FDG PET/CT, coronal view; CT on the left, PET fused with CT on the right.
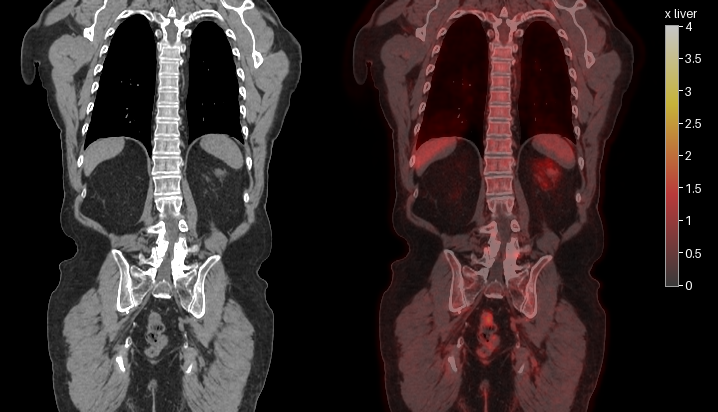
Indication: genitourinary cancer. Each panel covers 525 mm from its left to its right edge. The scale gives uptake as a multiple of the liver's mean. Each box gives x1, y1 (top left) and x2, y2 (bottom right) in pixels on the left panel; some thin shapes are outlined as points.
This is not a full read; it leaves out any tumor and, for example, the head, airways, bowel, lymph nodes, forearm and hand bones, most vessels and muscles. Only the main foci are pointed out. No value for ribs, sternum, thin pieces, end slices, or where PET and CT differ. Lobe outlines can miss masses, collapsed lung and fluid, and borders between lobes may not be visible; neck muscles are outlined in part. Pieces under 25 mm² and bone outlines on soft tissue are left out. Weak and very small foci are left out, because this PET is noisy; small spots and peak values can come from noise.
The plane lies in the back part of the trunk.
The left kidney is at x1=214 y1=169 x2=224 y2=176. Liver, x1=83 y1=136 x2=125 y2=175, here 0.9 times the whole liver's mean. Left lower lobe x1=186 y1=44 x2=242 y2=141: mean uptake 0.3 times the liver's. The right lower lobe is at x1=84 y1=59 x2=155 y2=154, mean uptake 0.3 times the liver's. Left upper lobe, x1=190 y1=21 x2=231 y2=56, mean uptake 0.3 times the liver's. Right upper lobe x1=102 y1=15 x2=154 y2=74: mean uptake 0.3 times the liver's. Spleen x1=198 y1=135 x2=242 y2=168: mean uptake 0.7 times the liver's. The left deep back muscles are at x1=175 y1=0 x2=193 y2=15, mean uptake 0.5 times the liver's. Right deep back muscles x1=149 y1=0 x2=168 y2=15: mean uptake 0.5 times the liver's. Left gluteus maximus, x1=185 y1=302 x2=252 y2=411, mean uptake 0.4 times the liver's. The right gluteus maximus is at x1=64 y1=290 x2=126 y2=411, mean uptake 0.4 times the liver's. The left gluteus medius is at x1=206 y1=264 x2=228 y2=330, mean uptake 0.3 times the liver's. Right gluteus medius, x1=97 y1=255 x2=117 y2=322, mean uptake 0.3 times the liver's. Left psoas, x1=184 y1=185 x2=198 y2=229, mean uptake 0.4 times the liver's. Right psoas x1=142 y1=186 x2=151 y2=223: mean uptake 0.3 times the liver's. Left ilium, outline 213,255 219,255 219,260 206,273 203,283 205,310 201,317 196,317 189,311 193,303 198,271 208,258, mean uptake 0.7 times the liver's. Left ischium: x1=185 y1=362 x2=193 y2=374. Left hip bone: x1=184 y1=343 x2=187 y2=348. Right ilium, x1=111 y1=249 x2=132 y2=313, mean uptake 0.6 times the liver's. The right ischium is at x1=116 y1=353 x2=125 y2=371. The right hip bone is at x1=124 y1=339 x2=129 y2=348. The sacrum is at x1=130 y1=265 x2=171 y2=305 and x1=173 y1=270 x2=196 y2=311, mean uptake 0.5 times the liver's. The left scapula is at outline 221,0 224,0 228,6 234,7 241,6 245,0 250,0 253,3 251,8 242,12 242,18 253,34 255,49 259,51 262,57 260,65 256,68 252,55 253,40 249,29 243,24 238,13 232,8 226,8, mean uptake 0.5 times the liver's. Right scapula outline 103,0 107,0 103,8 100,9 96,15 93,36 90,40 85,37 84,31 85,28 88,28 93,24 93,15 95,15 97,10 103,6: mean uptake 0.5 times the liver's. Vertebrae (parts of 16 levels) x1=167 y1=7 x2=175 y2=17 and x1=155 y1=13 x2=168 y2=25 and x1=175 y1=13 x2=190 y2=27 and x1=174 y1=28 x2=183 y2=44 and x1=161 y1=29 x2=169 y2=44 and x1=160 y1=47 x2=179 y2=59 and x1=159 y1=62 x2=178 y2=74 and x1=158 y1=76 x2=178 y2=88 and x1=157 y1=91 x2=178 y2=103 and x1=156 y1=106 x2=178 y2=119 and x1=155 y1=120 x2=178 y2=135 and x1=152 y1=138 x2=179 y2=153 and x1=151 y1=157 x2=180 y2=173 and x1=153 y1=176 x2=180 y2=194 and x1=155 y1=196 x2=181 y2=216 and x1=179 y1=220 x2=187 y2=231 and x1=149 y1=221 x2=164 y2=234 and x1=156 y1=235 x2=167 y2=257 and x1=174 y1=238 x2=197 y2=257 and x1=138 y1=248 x2=160 y2=266 and x1=172 y1=254 x2=197 y2=270: mean uptake 0.8 times the liver's. Right ribs at x1=116 y1=10 x2=131 y2=20 and x1=140 y1=10 x2=153 y2=20 and x1=104 y1=28 x2=113 y2=39 and x1=155 y1=29 x2=160 y2=36 and x1=158 y1=43 x2=160 y2=49 and x1=100 y1=45 x2=107 y2=56 and x1=94 y1=65 x2=102 y2=74 and x1=91 y1=82 x2=97 y2=93 and x1=87 y1=103 x2=92 y2=113 and x1=82 y1=123 x2=87 y2=134 and x1=78 y1=157 x2=82 y2=166 and x1=81 y1=189 x2=85 y2=197. The left ribs are at x1=192 y1=10 x2=223 y2=20 and x1=184 y1=29 x2=189 y2=36 and x1=226 y1=29 x2=235 y2=40 and x1=181 y1=44 x2=184 y2=50 and x1=233 y1=48 x2=239 y2=59 and x1=237 y1=69 x2=243 y2=80 and x1=239 y1=88 x2=245 y2=99 and x1=240 y1=106 x2=245 y2=118 and x1=243 y1=128 x2=247 y2=138 and x1=247 y1=158 x2=251 y2=169 and x1=244 y1=194 x2=248 y2=201.